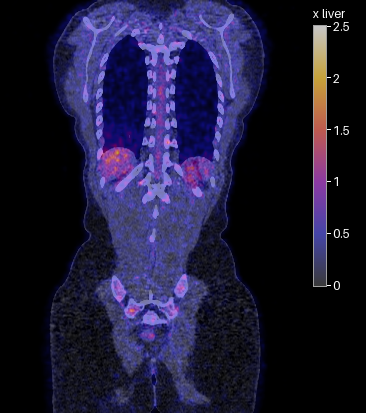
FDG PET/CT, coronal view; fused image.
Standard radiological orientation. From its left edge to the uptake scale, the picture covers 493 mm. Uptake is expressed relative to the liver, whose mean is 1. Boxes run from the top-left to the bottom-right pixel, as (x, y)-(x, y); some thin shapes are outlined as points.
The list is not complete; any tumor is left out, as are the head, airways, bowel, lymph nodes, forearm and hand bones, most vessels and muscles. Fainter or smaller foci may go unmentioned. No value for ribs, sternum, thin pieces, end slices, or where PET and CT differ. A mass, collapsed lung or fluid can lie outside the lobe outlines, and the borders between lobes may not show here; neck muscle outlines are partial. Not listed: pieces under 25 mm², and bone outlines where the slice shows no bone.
The plane lies in the back part of the trunk.
The liver is at (101, 148)-(133, 181), mean uptake on this slice 1.1 times the whole liver's mean. Lower lobe of the left lung (175, 44)-(217, 162): about 0.3 x liver. Lower lobe of the right lung (102, 54)-(146, 157): about 0.4 x liver. Upper lobe of the left lung at (188, 41)-(193, 43). Upper lobe of the right lung, (106, 37)-(141, 68), about 0.3 x liver. The spleen is at (199, 161)-(209, 178). The left paraspinal muscles are at (152, 187)-(196, 299) and (163, 18)-(179, 43), about 0.3 x liver. Right paraspinal muscles (110, 190)-(151, 302) and (141, 19)-(158, 41): about 0.3 x liver. The left gluteus maximus is at (164, 280)-(205, 402), about 0.3 x liver. Right gluteus maximus, outline (102, 281) (106, 281) (111, 298) (121, 305) (130, 334) (140, 350) (140, 361) (133, 370) (128, 370) (125, 367) (115, 350) (115, 344) (111, 336) (112, 321) (100, 296) (100, 284), about 0.2 x liver. Left iliac bone, (174, 274)-(187, 298), about 0.8 x liver. Right iliac bone, (111, 275)-(125, 302), about 0.8 x liver. The sacrum and coccyx are at outline (149, 290) (151, 290) (151, 298) (161, 303) (165, 303) (169, 297) (172, 297) (173, 307) (177, 310) (177, 314) (168, 318) (166, 313) (158, 309) (153, 302) (148, 302) (144, 309) (139, 309) (133, 313) (132, 317) (128, 317) (124, 309) (131, 297) (136, 303) (141, 300) (147, 300) and (143, 310)-(163, 324) and (152, 357)-(154, 361), about 0.8 x liver. Left scapula at outline (230, 13) (232, 13) (232, 18) (223, 29) (222, 37) (229, 54) (231, 84) (234, 94) (232, 97) (230, 94) (229, 59) (222, 44) (221, 35) (216, 28) (224, 24) and (200, 19)-(210, 27). The right scapula is at outline (84, 18) (87, 18) (98, 29) (104, 28) (112, 18) (107, 28) (97, 32) (91, 48) (86, 66) (87, 97) (85, 102) (83, 91) (86, 82) (86, 62) (93, 40) (93, 32) (83, 21). Vertebrae (parts of 13 levels), (159, 23)-(160, 28) and (157, 35)-(163, 43) and (147, 42)-(176, 55) and (152, 54)-(156, 65) and (164, 54)-(171, 63) and (166, 72)-(168, 81) and (153, 73)-(155, 81) and (152, 89)-(155, 99) and (166, 89)-(167, 97) and (152, 104)-(155, 112) and (166, 104)-(168, 112) and (150, 119)-(154, 128) and (166, 119)-(168, 128) and (164, 135)-(168, 147) and (148, 136)-(153, 145) and (145, 154)-(151, 169) and (163, 154)-(170, 170) and (137, 173)-(171, 200) and (142, 193)-(146, 203) and (164, 195)-(169, 203) and (152, 205)-(157, 217) and (149, 230)-(154, 241), about 0.7 x liver. The right ribs are at (115, 25)-(127, 34) and (131, 29)-(138, 36) and (139, 42)-(144, 49) and (100, 54)-(106, 65) and (145, 57)-(149, 63) and (147, 70)-(151, 78) and (98, 72)-(103, 82) and (147, 85)-(151, 94) and (96, 89)-(101, 99) and (147, 101)-(151, 109) and (96, 103)-(100, 112) and (96, 116)-(101, 125) and (144, 119)-(149, 125) and (96, 130)-(100, 138) and (142, 138)-(147, 144) and (97, 149)-(100, 159) and outline (142, 163) (143, 166) (136, 175) (133, 176) (118, 192) (115, 191) (115, 187) (123, 180) (126, 180) (131, 175) (134, 168) and (100, 177)-(103, 186). Left ribs at (182, 31)-(190, 39) and (177, 41)-(184, 47) and (210, 53)-(217, 66) and (173, 56)-(178, 62) and (170, 70)-(175, 78) and (216, 75)-(221, 85) and (169, 85)-(174, 94) and (218, 92)-(223, 102) and (169, 101)-(174, 109) and (218, 104)-(223, 113) and (217, 117)-(221, 126) and (170, 119)-(176, 126) and (215, 132)-(219, 141) and (170, 139)-(176, 147) and (214, 151)-(218, 160) and (173, 164)-(181, 173) and (211, 177)-(214, 186) and (194, 187)-(201, 197).